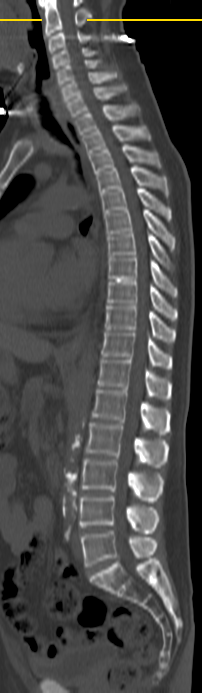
Sagittal CT along the spine; the yellow line, broken over the vertebra, marks the level of the next picture.
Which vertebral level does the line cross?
The line runs through the body of C2.
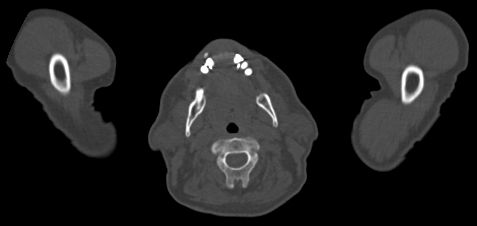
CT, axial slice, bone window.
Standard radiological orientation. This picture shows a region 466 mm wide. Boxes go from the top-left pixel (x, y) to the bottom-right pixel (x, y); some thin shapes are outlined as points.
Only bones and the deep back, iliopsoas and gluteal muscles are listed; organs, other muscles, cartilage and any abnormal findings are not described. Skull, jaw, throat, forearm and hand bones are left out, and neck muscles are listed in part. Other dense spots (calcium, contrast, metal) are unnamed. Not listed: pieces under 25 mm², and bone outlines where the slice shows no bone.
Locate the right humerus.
At (48, 51) to (70, 94).
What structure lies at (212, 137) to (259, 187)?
C2 vertebra.
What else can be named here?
Left humerus: (401, 62) to (424, 104)